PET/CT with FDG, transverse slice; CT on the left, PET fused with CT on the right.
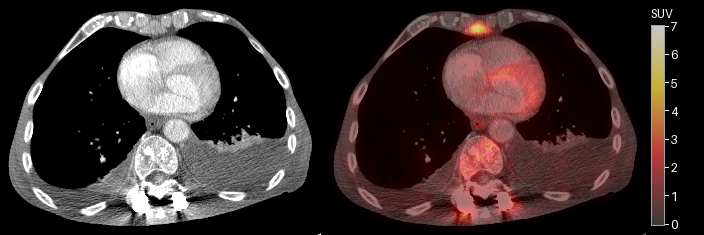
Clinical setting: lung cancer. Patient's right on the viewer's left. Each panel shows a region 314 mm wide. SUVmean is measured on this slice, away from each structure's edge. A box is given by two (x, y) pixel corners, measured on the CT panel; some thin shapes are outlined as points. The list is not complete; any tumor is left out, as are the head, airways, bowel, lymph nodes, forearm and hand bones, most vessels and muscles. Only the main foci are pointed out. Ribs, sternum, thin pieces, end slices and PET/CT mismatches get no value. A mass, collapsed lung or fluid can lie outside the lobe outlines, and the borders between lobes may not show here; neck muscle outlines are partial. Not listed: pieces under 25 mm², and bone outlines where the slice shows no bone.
The slice passes through the chest.
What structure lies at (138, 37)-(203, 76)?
Right ventricle, SUVmean 1.0.
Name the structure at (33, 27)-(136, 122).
Right middle lobe, SUVmean 0.2.
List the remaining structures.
Left ribs: (275, 67)-(288, 88) and (286, 107)-(294, 126) and (289, 135)-(295, 153) and (267, 171)-(283, 190) and (219, 192)-(243, 200)
Right lower lobe: (32, 101)-(144, 188); SUVmean 0.3
Right atrium: (115, 52)-(160, 108); SUVmean 1.0
Left atrium: (150, 89)-(200, 114); SUVmean 1.3
Right deep back muscles: (104, 207)-(137, 223); SUVmean 0.9
Vertebrae (parts of two levels): (135, 135)-(177, 177) and (142, 180)-(183, 197) and (156, 207)-(163, 217); SUVmean 2.3
Aorta: (164, 120)-(189, 142); SUVmean 1.2
Myocardium: outline (202, 55) (217, 64) (221, 75) (220, 96) (208, 108) (201, 108) (212, 88) (212, 77) (206, 69) (192, 74) (173, 74) (165, 80) (165, 74) (176, 64); SUVmean 2.0
Left upper lobe: (179, 23)-(277, 106); SUVmean 0.2
Left lower lobe: (198, 84)-(285, 138); SUVmean 0.3
Right ribs: outline (89, 21) (93, 25) (94, 31) (59, 59) (62, 50) (82, 26) and (28, 84)-(41, 103) and (24, 123)-(32, 142) and (22, 154)-(31, 173) and (33, 189)-(57, 208) and (82, 201)-(104, 214)
Left ventricle: (165, 70)-(211, 103); SUVmean 1.9
Left deep back muscles: (191, 199)-(215, 215); SUVmean 0.9
A focus of increased uptake lies in the chest, near the midline, at (143, 22)-(163, 33); peak SUV 6.2 in this picture. There is a focus of increased uptake in the chest, right of the midline, next to the right deep back muscles (peak SUV 3.3 in this picture), at (133, 211)-(144, 220).